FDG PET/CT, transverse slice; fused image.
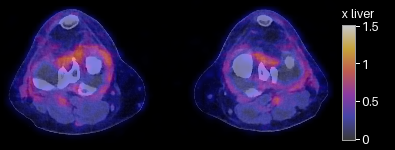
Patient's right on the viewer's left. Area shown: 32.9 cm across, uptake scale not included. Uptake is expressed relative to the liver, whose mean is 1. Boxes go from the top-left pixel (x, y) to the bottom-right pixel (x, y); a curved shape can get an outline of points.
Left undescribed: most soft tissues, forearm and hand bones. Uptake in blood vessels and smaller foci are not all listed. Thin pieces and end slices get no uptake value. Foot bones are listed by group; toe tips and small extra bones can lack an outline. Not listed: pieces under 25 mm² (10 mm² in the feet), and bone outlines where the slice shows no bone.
Knee region.
Left femur at (232, 49) to (254, 78) and (283, 53) to (300, 69). Right femur at (84, 50) to (105, 74). The left patella is at (258, 15) to (271, 25). Right patella: (58, 13) to (77, 28). The left tibia is at (237, 61) to (299, 95). Right tibia: (32, 56) to (100, 94).
A focus of increased uptake lies in the right knee region, next to the right tibia, at (59, 46) to (82, 63); peak uptake 1.0 times the liver's mean. A focus of increased uptake lies in the left knee region, next to the left femur, at (255, 54) to (266, 60); peak uptake 0.9 times the liver's mean. A blood vessel, other physiologic uptake, inflammation or a lesion can look like this.